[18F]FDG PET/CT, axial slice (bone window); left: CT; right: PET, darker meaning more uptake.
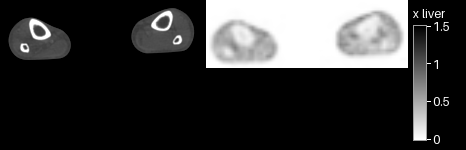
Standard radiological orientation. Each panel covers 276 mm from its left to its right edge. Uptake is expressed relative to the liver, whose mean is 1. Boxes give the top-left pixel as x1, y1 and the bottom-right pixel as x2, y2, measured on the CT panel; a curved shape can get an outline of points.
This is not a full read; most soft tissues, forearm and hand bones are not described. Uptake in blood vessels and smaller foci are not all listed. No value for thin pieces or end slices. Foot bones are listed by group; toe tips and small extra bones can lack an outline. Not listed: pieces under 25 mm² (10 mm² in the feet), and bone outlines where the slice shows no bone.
The slice passes through the lower legs.
[{"structure": "left fibula", "location": "x1=172 y1=35 x2=181 y2=44"}, {"structure": "right fibula", "location": "x1=20 y1=43 x2=29 y2=52"}, {"structure": "left tibia", "location": "x1=151 y1=10 x2=173 y2=31", "uptake": "mean uptake 0.2 times the liver's"}, {"structure": "right tibia", "location": "x1=28 y1=18 x2=50 y2=40", "uptake": "mean uptake 0.2 times the liver's"}]